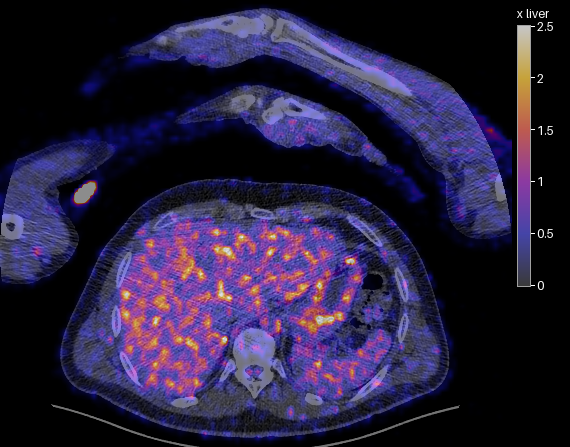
FDG PET/CT, transverse slice; PET fused with CT.
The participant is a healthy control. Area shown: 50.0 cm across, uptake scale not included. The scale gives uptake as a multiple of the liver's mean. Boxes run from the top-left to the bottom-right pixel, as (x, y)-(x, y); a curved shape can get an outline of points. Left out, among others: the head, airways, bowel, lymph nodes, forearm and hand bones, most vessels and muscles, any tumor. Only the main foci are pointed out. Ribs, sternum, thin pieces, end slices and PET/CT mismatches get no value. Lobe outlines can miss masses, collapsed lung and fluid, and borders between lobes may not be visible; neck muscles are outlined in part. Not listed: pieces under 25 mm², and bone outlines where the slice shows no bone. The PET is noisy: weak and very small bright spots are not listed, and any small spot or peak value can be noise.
Abdomen.
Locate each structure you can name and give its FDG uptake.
Structures:
Liver: (120, 220)-(340, 394); here 1.0 times the whole liver's mean
Spleen: (292, 329)-(390, 394); mean uptake 0.8 times the liver's
Stomach: (285, 252)-(360, 343); mean uptake 1.0 times the liver's; within 1 cm of its outline or inside it: peak over 2.5 x liver, where the scale ends
Aorta: (259, 314)-(281, 333); mean uptake 0.9 times the liver's
Inferior vena cava: (227, 306)-(243, 320)
Left deep back muscles: (260, 386)-(310, 417); mean uptake 0.2 times the liver's
Right deep back muscles: (201, 384)-(250, 414); mean uptake 0.1 times the liver's
Left humerus: (495, 178)-(505, 200)
Right humerus: (1, 214)-(23, 239); mean uptake 0.2 times the liver's
Sternum: (251, 208)-(274, 218)
Vertebrae (parts of two levels): (234, 329)-(274, 375) and outline (235, 373) (247, 374) (248, 377) (245, 379) (252, 383) (262, 381) (264, 378) (260, 376) (270, 378) (270, 382) (266, 383) (254, 397) (248, 387) (241, 382) (241, 376)
Right ribs: (117, 252)-(130, 285) and (112, 307)-(119, 335) and (120, 352)-(139, 383) and (221, 360)-(235, 380) and (171, 396)-(196, 406)
Left ribs: (354, 223)-(380, 245) and (395, 267)-(407, 300) and (398, 313)-(408, 342) and (273, 360)-(284, 376) and (354, 366)-(387, 399) and (306, 393)-(322, 405)
There is a focus of increased uptake beside the right arm, where the CT shows air (peak over 2.5 x liver, where the scale ends), at (74, 182)-(95, 202). Uptake in or beside an arm can be tracer in a vein, in tubing or on the skin.